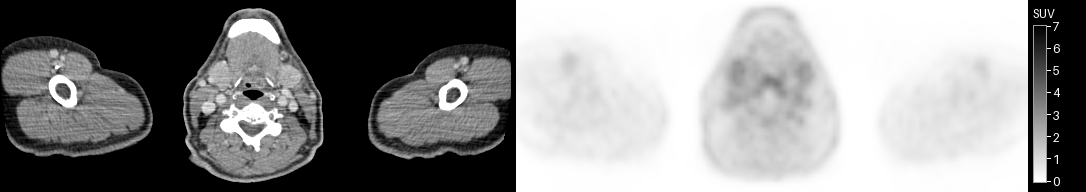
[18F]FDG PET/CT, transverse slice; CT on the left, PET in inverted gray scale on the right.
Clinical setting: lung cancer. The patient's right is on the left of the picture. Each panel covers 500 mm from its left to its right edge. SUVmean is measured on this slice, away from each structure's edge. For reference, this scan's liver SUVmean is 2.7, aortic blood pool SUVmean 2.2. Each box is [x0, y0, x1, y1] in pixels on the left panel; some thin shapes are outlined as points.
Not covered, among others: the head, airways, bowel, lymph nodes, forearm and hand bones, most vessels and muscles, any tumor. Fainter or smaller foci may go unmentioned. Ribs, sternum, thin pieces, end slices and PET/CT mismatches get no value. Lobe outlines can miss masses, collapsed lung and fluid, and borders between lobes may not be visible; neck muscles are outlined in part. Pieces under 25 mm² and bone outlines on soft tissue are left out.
Level of the middle cervical spine.
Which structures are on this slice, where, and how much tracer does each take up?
| Structure | Location | Uptake |
|---|---|---|
| left humerus | [439, 79, 467, 111] | mean SUV 0.9 |
| right humerus | [49, 74, 76, 107] | mean SUV 0.9 |
| cervical vertebra | [221, 104, 282, 151] | mean SUV 1.7 |